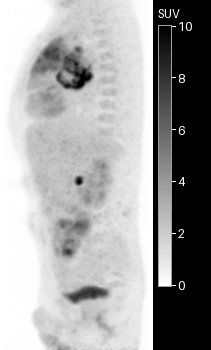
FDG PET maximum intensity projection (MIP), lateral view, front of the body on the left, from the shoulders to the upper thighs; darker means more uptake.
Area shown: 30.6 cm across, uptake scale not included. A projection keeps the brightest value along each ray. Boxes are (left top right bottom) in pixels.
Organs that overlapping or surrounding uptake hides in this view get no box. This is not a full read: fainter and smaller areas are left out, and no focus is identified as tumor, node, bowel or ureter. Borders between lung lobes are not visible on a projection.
Visible uptake, head to foot:
Heart: (23 63 87 124); peak over SUV 10, where the scale ends
Liver: (22 115 125 212); projected value about SUV 2.3
Urinary bladder: (57 283 109 306); peak SUV 8.5 in this picture
Kidney region: (72 151 115 210); peak SUV 5.0 in this picture
Increased uptake at the level of the chest covers (27 34 95 92) (peak over SUV 10, where the scale ends).
Further areas of uptake project over the abdomen or pelvis at (56 217 90 240), (60 237 76 257) and (73 175 84 186); brightest of these: peak over SUV 10, where the scale ends.